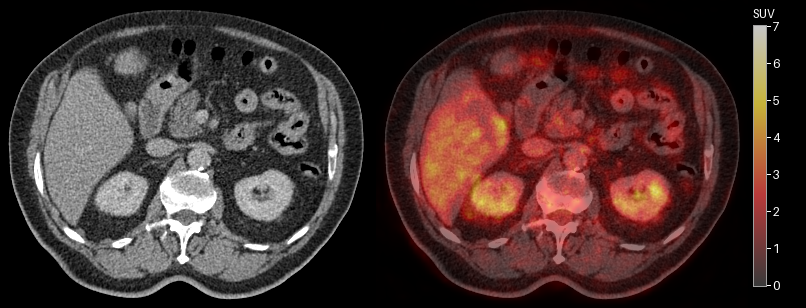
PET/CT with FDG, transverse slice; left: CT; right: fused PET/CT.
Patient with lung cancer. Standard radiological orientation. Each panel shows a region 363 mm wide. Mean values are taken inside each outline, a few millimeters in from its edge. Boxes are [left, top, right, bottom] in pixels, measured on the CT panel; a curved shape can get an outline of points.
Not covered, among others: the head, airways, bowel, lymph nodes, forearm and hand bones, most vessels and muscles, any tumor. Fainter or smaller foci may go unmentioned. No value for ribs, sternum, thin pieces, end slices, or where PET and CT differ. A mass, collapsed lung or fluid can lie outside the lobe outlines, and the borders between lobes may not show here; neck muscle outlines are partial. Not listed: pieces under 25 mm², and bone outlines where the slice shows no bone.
Abdomen.
Left kidney [235, 170, 292, 220]: mean SUV 3.2. Right kidney, [96, 173, 148, 215], mean SUV 3.4. The liver is at [44, 67, 134, 224] and [113, 47, 149, 76], mean SUV 2.8. Pancreas [169, 91, 200, 136]: mean SUV 2.0. The stomach with its contents is at [146, 56, 198, 104], mean SUV 0.8. The aorta is at [187, 147, 209, 169], mean SUV 2.2. The IVC is at [146, 137, 175, 155], mean SUV 2.5. Portal or splenic vein: [195, 110, 205, 121]. The left paraspinal muscles are at [190, 234, 257, 277], mean SUV 1.0. The right paraspinal muscles are at [99, 234, 175, 275], mean SUV 0.9. The left psoas muscle is at [215, 202, 218, 215]. The right psoas muscle is at [150, 197, 160, 215]. Vertebra, [161, 179, 215, 215] and outline 167,217 184,227 193,222 201,224 198,232 190,233 186,239 185,255 188,260 183,263 178,258 182,250 178,232 170,229 168,223 149,230 146,227 and [161, 231, 166, 238], mean SUV 2.5. Right ribs: [35, 154, 41, 193] and [65, 228, 83, 243] and [113, 239, 131, 247]. Left ribs at [329, 145, 337, 180] and [287, 227, 306, 244] and [244, 244, 268, 249].
Increased uptake in or close to the left kidney lies at [275, 184, 284, 196]; SUV up to 5.3 here. Increased uptake in or close to the right kidney lies at [102, 198, 108, 205] and [125, 202, 133, 209]; highest among them: SUV up to 5.0 here.